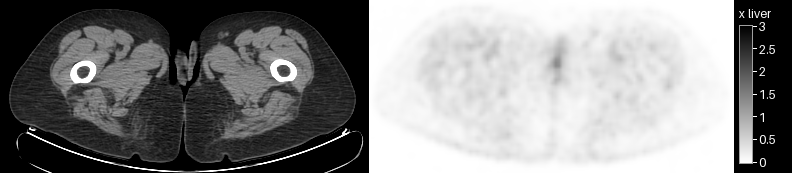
PET/CT with FDG, axial slice; left: CT; right: PET, darker meaning more uptake.
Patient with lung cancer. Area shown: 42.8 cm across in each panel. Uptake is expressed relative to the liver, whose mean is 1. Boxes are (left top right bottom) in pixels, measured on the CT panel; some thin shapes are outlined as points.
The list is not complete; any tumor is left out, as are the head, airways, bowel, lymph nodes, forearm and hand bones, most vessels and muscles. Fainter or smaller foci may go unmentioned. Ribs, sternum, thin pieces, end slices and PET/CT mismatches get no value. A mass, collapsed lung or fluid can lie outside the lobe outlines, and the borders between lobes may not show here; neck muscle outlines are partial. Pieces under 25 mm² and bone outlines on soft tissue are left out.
Upper thighs.
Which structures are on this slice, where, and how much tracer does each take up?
Structures:
- Left gluteus maximus: (230 94 293 135); mean uptake 0.3 times the liver's
- Right gluteus maximus: (72 92 120 132); mean uptake 0.3 times the liver's
- Left femur: (270 59 296 81); mean uptake 0.3 times the liver's
- Right femur: (70 60 95 82); mean uptake 0.3 times the liver's